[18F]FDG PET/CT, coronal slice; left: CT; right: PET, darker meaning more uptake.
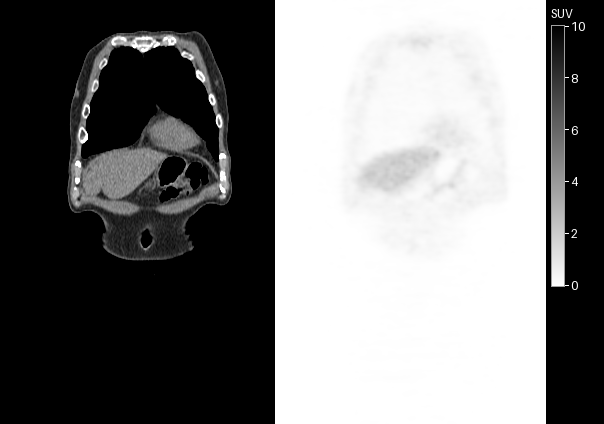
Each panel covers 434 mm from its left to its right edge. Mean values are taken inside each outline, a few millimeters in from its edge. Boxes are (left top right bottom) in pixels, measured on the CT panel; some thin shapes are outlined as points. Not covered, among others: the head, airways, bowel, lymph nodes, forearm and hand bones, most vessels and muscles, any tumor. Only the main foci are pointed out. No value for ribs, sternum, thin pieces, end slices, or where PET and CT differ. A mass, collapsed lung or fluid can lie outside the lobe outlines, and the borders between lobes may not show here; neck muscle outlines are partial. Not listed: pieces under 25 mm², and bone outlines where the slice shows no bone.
The plane lies in the front part of the trunk.
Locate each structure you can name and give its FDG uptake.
Outlined structures:
Liver: (82 148 167 198); SUVmean about 1.7
Right middle lobe: (81 94 153 157); SUVmean about 0.2, well below the liver
Left upper lobe: (144 47 218 160); SUVmean about 0.2, well below the liver
Right upper lobe: (95 47 155 112); SUVmean about 0.2, well below the liver
Stomach: (156 156 188 187) and (145 182 152 188); SUVmean about 0.3, well below the liver
Myocardium: (187 129 198 142)
Right ventricle: (149 116 191 149); SUVmean about 0.9, below the liver
Sternum: (131 36 156 52)
Right ribs: (99 60 104 67) and (92 81 96 91) and (82 105 89 117) and (79 128 85 142)
Left ribs: (181 53 192 59) and (196 71 203 82) and (208 94 214 104) and (215 114 221 127)